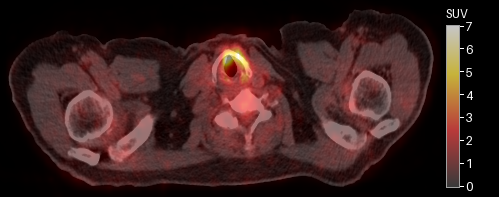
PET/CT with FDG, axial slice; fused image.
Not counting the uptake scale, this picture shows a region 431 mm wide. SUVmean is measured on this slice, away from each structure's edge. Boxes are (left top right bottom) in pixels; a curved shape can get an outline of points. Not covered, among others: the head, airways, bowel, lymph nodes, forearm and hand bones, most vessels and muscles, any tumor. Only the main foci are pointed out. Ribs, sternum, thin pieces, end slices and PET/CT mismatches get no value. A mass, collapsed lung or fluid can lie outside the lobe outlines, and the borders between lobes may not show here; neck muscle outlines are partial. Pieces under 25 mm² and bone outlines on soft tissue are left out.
Lower neck.
[{"structure": "left deep back muscles (part)", "location": "(254 123 278 149)", "uptake": "SUVmean about 1.2"}, {"structure": "right deep back muscles (part)", "location": "(207 129 238 152)", "uptake": "SUVmean about 1.1"}, {"structure": "left clavicle", "location": "(321 118 364 148)", "uptake": "SUVmean about 0.7"}, {"structure": "right clavicle", "location": "(110 116 154 159)", "uptake": "SUVmean about 1.0"}, {"structure": "left humerus", "location": "(348 70 391 120)", "uptake": "SUVmean about 0.8"}, {"structure": "right humerus", "location": "(65 90 112 142)", "uptake": "SUVmean about 0.9"}, {"structure": "left scapula", "location": "(370 118 398 137)", "uptake": "SUVmean about 0.6"}, {"structure": "right scapula", "location": "(69 146 98 165)", "uptake": "SUVmean about 0.9"}, {"structure": "cervical vertebrae (parts of two levels)", "location": "outline 247,89 256,98 267,93 260,103 264,110 270,112 269,117 253,127 249,142 245,135 250,132 261,110 236,111 229,102 224,103 224,98 232,101 and (268 101 276 106) and (214 113 236 123) and (221 124 236 126)", "uptake": "SUVmean about 2.4"}]
There is a focus of increased uptake in the lower neck, near the midline, in front of the spine (peak over SUV 7, where the scale ends), at (221 47 251 84).